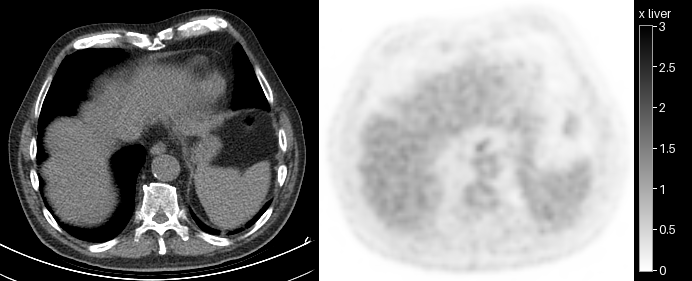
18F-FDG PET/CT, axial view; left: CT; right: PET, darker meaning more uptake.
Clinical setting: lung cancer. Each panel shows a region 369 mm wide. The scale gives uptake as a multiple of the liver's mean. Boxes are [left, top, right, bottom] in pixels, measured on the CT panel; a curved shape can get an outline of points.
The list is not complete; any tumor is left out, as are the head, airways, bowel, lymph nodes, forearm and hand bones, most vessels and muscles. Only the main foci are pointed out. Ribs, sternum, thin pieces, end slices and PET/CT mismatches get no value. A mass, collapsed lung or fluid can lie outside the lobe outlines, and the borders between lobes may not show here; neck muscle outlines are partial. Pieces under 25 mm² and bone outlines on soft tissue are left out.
Level of the lung bases and upper abdomen.
The liver is at [42, 68, 194, 224], mean uptake on this slice 0.9 times the whole liver's mean. The left lower lobe is at [192, 212, 219, 234] and [245, 201, 270, 227] and [230, 229, 241, 233]. Right lower lobe outline 131,146 141,146 144,159 134,179 133,209 128,222 118,234 105,241 83,240 67,232 64,226 98,229 115,218 122,204 122,197 115,179 113,159 122,148 and [37, 129, 43, 159]: mean uptake 0.4 times the liver's. Right middle lobe, outline 88,48 118,48 125,55 115,62 100,65 98,71 84,73 91,75 82,79 87,81 76,83 79,86 75,88 82,92 82,96 75,102 73,109 68,113 53,115 38,128 43,102 62,61 67,56, mean uptake 0.2 times the liver's. Left upper lobe, [233, 45, 269, 109], mean uptake 0.2 times the liver's. Spleen [194, 161, 270, 228]: mean uptake 0.8 times the liver's. Stomach [188, 133, 221, 165]: mean uptake 0.7 times the liver's. Myocardium at [196, 71, 224, 110]. Right ventricle at [177, 63, 201, 87]. Aorta, [152, 155, 179, 181], mean uptake 0.8 times the liver's. Inferior vena cava, [116, 125, 141, 141], mean uptake 0.8 times the liver's. Left deep back muscles, [166, 235, 208, 255], mean uptake 0.4 times the liver's. Right deep back muscles [118, 234, 156, 255]: mean uptake 0.4 times the liver's. Sternum: [151, 39, 162, 49]. Vertebrae (parts of two levels), [134, 183, 187, 240] and [159, 238, 164, 253], mean uptake 0.8 times the liver's. Right ribs: [35, 82, 48, 116] and [30, 139, 36, 159] and [31, 171, 38, 189] and [43, 209, 59, 230] and [136, 212, 140, 222] and [90, 240, 118, 251]. The left ribs are at [258, 73, 271, 101] and [279, 131, 285, 149] and [278, 166, 285, 185] and [246, 209, 271, 235] and [179, 210, 185, 219] and [199, 233, 228, 245].